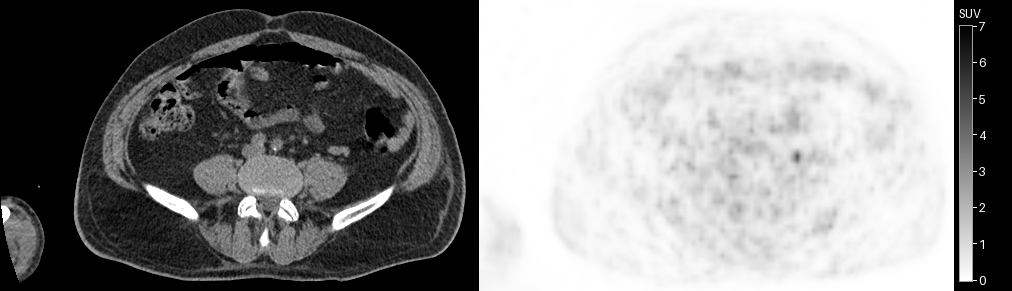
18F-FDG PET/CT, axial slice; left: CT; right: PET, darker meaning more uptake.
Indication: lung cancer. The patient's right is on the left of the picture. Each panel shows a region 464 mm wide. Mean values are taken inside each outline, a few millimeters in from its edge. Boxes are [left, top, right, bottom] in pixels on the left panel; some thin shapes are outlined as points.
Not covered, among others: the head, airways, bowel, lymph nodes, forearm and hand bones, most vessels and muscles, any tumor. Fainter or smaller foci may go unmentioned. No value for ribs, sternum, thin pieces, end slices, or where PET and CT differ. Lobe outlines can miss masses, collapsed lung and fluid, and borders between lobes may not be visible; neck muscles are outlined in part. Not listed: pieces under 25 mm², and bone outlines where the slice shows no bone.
Lower abdomen, at the iliac crests.
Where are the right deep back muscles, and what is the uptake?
At [201, 218, 259, 260]; SUVmean about 0.8.
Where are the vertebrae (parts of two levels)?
At [238, 197, 254, 215] and [281, 200, 298, 219] and [245, 206, 260, 217] and [278, 209, 291, 220] and [261, 230, 268, 245].
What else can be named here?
Right psoas: [195, 154, 237, 193]; SUVmean about 1.1
Right common iliac vein: [243, 145, 256, 157]
Left ilium: outline 391,186 393,189 386,202 374,211 343,228 333,229 333,220 338,213 372,200; SUVmean about 0.9
Left deep back muscles: [274, 224, 323, 263]; SUVmean about 0.8
Left common iliac vein: [257, 148, 265, 153]
Right ilium: outline 144,184 188,203 197,213 197,220 189,219 153,199; SUVmean about 0.8
Left common iliac artery: [271, 139, 282, 150]
Left psoas: [303, 158, 344, 198]; SUVmean about 1.1
Right common iliac artery: [251, 133, 265, 147]